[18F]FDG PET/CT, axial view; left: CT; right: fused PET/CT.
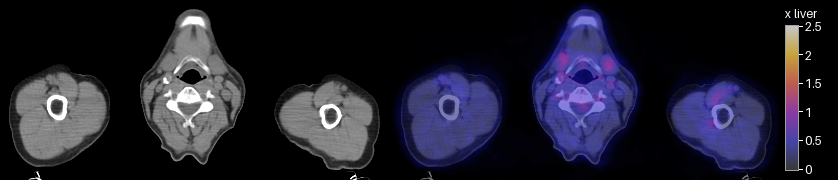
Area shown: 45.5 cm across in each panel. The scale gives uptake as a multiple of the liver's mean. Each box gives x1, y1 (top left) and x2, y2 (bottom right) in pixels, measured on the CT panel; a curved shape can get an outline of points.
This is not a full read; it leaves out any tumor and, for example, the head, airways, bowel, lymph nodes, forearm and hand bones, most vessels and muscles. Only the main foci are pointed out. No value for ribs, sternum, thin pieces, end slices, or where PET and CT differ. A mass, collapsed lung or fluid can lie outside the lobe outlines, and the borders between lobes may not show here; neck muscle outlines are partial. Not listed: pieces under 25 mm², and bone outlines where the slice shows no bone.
The slice passes through the middle of the neck.
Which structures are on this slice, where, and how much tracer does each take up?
Left humerus x1=320 y1=104 x2=340 y2=128: mean uptake 0.3 times the liver's. Right humerus, x1=47 y1=95 x2=66 y2=119, mean uptake 0.3 times the liver's. Cervical vertebrae (parts of two levels) outline 184,88 192,88 194,89 198,94 199,93 206,93 208,90 209,90 209,92 213,96 212,97 208,97 206,100 205,100 207,97 207,95 205,93 200,93 198,95 199,99 197,101 194,101 193,102 183,102 178,100 175,104 179,110 180,113 175,110 173,110 169,108 167,106 167,103 171,100 170,98 168,96 166,96 165,94 170,91 171,92 170,94 171,100 172,101 175,101 178,98 178,94 and x1=203 y1=102 x2=210 y2=105 and x1=183 y1=105 x2=211 y2=126: mean uptake 0.6 times the liver's.